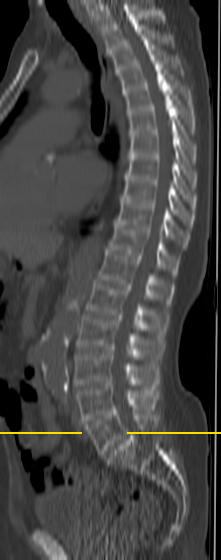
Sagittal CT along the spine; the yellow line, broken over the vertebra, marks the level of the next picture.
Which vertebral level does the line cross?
The line crosses the L5 vertebral body.
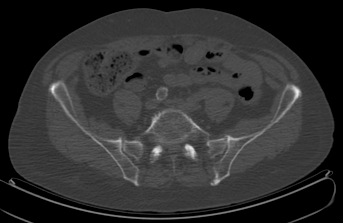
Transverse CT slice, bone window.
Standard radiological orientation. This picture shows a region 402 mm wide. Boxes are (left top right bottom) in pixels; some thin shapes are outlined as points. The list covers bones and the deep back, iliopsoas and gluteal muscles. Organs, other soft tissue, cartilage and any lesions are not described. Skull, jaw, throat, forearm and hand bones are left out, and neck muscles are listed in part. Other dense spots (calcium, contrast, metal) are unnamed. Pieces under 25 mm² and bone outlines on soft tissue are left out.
Structures:
- L5: (145 110 206 140)
- Left iliac bone: outline 288,84 297,87 300,96 277,122 243,146 232,161 228,175 217,184 211,184 215,178 213,168 227,150 228,136 237,138 264,128 275,115
- Right iliac bone: outline 58,81 65,85 74,111 84,126 103,138 121,139 121,151 138,170 137,185 124,178 109,153 65,113 49,91 50,85
- Sacrum: (122 140 143 158) and (206 137 227 157) and (185 145 195 156) and (152 146 161 157)
- Left paraspinal muscles: (178 162 210 185)
- Right paraspinal muscles: (141 161 169 186)
- Left gluteus medius: outline 297,104 300,108 300,123 293,142 272,158 247,170 236,170 234,164 239,156 278,125
- Right gluteus medius: outline 49,104 58,109 80,136 115,163 115,174 105,173 75,160 54,146 46,127 46,109
- Left psoas muscle: (204 89 232 119)
- Left iliacus muscle: outline 277,94 278,104 268,122 238,135 229,131 243,120 266,113
- Right psoas muscle: (114 90 140 121)
- Right iliacus muscle: outline 75,99 87,120 107,125 117,130 118,134 109,137 89,128 78,114